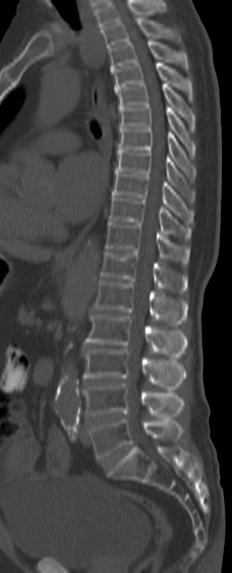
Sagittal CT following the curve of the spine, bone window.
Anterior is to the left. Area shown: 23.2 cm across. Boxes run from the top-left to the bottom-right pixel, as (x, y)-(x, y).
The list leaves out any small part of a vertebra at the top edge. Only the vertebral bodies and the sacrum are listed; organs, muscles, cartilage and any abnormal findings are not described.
The T1 vertebra is at (97, 6)-(116, 24). T2: (102, 24)-(127, 44). The T3 vertebra is at (109, 45)-(135, 65). T4: (114, 66)-(141, 86). The T5 vertebra is at (119, 85)-(147, 106). T6 at (122, 108)-(151, 126). T7 at (120, 129)-(152, 149). T8 at (119, 153)-(151, 173). T9: (114, 174)-(147, 197). The T10 vertebra is at (111, 198)-(144, 222). T11: (106, 225)-(140, 248). T12 at (102, 252)-(137, 278). The L1 vertebra is at (97, 282)-(133, 310). The L2 vertebra is at (89, 315)-(130, 344). The L3 vertebra is at (87, 349)-(128, 377). The L4 vertebra is at (85, 384)-(127, 413). L5 at (90, 420)-(130, 456). The sacrum and coccyx are at (108, 444)-(210, 563).